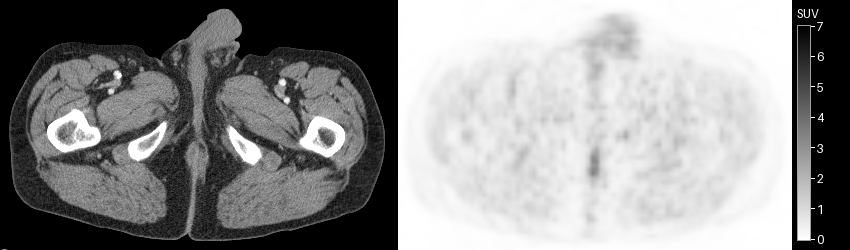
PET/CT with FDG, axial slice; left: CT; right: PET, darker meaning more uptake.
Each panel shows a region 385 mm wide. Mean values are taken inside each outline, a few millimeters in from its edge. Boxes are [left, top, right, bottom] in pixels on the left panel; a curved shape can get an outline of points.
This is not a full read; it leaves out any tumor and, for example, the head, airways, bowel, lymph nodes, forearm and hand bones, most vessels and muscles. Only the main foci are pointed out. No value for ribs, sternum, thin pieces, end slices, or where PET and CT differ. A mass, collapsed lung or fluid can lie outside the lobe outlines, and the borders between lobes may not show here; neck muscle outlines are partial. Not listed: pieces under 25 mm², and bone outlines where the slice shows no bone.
Pelvic level.
| Structure | Location | Uptake |
|---|---|---|
| left gluteus maximus | [221, 170, 338, 226] | SUVmean about 0.9 |
| right gluteus maximus | [45, 165, 164, 220] | SUVmean about 0.8 |
| left inferior pubic (ischiopubic) ramus and ischium | [227, 125, 260, 163] | SUVmean about 0.7 |
| right inferior pubic (ischiopubic) ramus and ischium | [128, 122, 166, 160] | SUVmean about 0.7 |
| left femur | [299, 116, 344, 156] | SUVmean about 0.8 |
| right femur | [47, 109, 100, 152] | SUVmean about 0.7 |